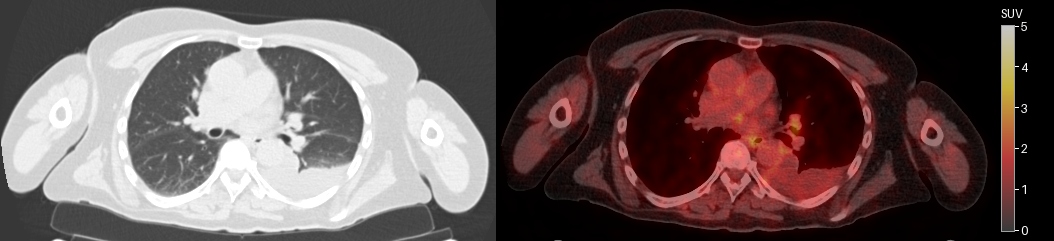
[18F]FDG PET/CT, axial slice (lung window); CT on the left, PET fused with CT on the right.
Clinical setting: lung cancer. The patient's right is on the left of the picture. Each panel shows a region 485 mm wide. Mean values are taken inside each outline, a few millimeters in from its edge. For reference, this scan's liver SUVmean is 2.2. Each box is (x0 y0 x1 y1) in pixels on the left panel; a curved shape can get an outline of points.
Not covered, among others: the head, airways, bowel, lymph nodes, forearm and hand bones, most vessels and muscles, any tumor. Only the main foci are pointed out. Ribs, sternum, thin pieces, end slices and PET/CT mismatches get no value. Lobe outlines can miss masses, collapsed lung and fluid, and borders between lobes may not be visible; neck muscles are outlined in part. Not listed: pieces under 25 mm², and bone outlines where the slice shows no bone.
Chest.
Outlined structures:
Right lower lobe: (129 129 239 196); SUVmean about 0.6, well below the liver
Left upper lobe: (258 46 364 171); SUVmean about 0.5, well below the liver
Right upper lobe: (127 42 237 150); SUVmean about 0.4, well below the liver
Aorta: (209 59 243 95) and (257 140 283 167); SUVmean about 1.6, below the liver
Pulmonary artery: (201 69 273 127); SUVmean about 1.4, below the liver
Left deep back muscles: (238 191 274 212); SUVmean about 1.0
Right deep back muscles: (195 189 228 212); SUVmean about 1.1
Left humerus: (421 119 443 146); SUVmean about 0.8
Right humerus: (49 99 70 128); SUVmean about 0.9
Left scapula: (334 213 344 219)
Sternum: (238 36 261 47)
Vertebrae (parts of two levels): (221 142 251 168) and (221 174 228 179) and (241 174 250 181) and (223 180 248 199) and (252 186 262 196)
Right ribs: (161 37 196 56) and (124 83 137 105) and (118 119 125 133) and (120 142 126 158) and outline 218,163 222,167 220,174 209,189 199,196 166,207 147,198 147,194 167,199 187,194 202,185 and (126 166 136 185)
Left ribs: (315 51 339 68) and (352 82 364 99) and (363 106 370 122) and (363 132 370 147) and (348 157 360 178) and outline 254,163 261,178 289,202 313,199 331,188 336,190 313,207 291,204 270,196 259,187 250,173